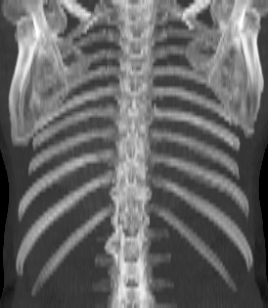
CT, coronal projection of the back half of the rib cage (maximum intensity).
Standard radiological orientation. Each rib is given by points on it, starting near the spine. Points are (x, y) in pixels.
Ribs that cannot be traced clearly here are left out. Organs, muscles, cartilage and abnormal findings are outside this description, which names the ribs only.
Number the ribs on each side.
Right 1st rib: (105, 11) (86, 20)
Right 2nd rib: (106, 20) (66, 39)
Right 3rd rib: (107, 37) (87, 41)
Right 4th rib: (107, 54) (87, 55)
Right 5th rib: (106, 72) (86, 77)
Right 6th rib: (105, 91) (84, 97) (62, 109)
Right 7th rib: (104, 110) (83, 114) (61, 126)
Right 8th rib: (103, 132) (82, 138) (60, 148)
Right 9th rib: (102, 155) (81, 161) (59, 174)
Right 10th rib: (101, 180) (80, 193) (59, 208)
Right 11th rib: (101, 215) (81, 233) (59, 255)
Right 12th rib: (101, 238)
Left 1st rib: (163, 7) (185, 12)
Left 2nd rib: (165, 20) (206, 30)
Left 3rd rib: (166, 33) (186, 32)
Left 4th rib: (166, 51) (185, 53)
Left 5th rib: (165, 70) (186, 72) (205, 85)
Left 6th rib: (163, 91) (184, 94) (204, 101)
Left 7th rib: (162, 114) (183, 116) (203, 124)
Left 8th rib: (161, 135) (182, 139) (202, 149)
Left 9th rib: (160, 157) (181, 164) (201, 174)
Left 10th rib: (159, 181) (180, 192) (201, 205)
Left 11th rib: (159, 211) (180, 227) (201, 247)
Left 12th rib: (160, 234)